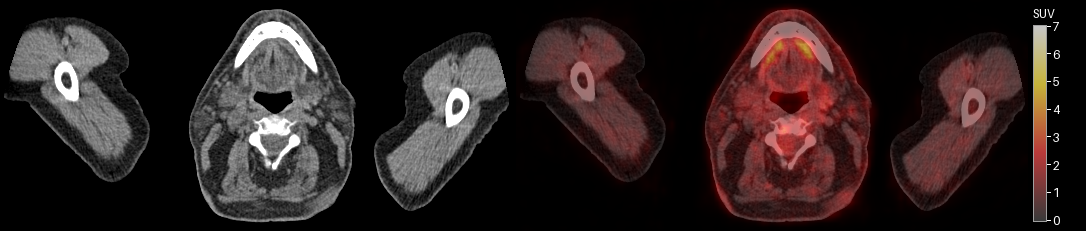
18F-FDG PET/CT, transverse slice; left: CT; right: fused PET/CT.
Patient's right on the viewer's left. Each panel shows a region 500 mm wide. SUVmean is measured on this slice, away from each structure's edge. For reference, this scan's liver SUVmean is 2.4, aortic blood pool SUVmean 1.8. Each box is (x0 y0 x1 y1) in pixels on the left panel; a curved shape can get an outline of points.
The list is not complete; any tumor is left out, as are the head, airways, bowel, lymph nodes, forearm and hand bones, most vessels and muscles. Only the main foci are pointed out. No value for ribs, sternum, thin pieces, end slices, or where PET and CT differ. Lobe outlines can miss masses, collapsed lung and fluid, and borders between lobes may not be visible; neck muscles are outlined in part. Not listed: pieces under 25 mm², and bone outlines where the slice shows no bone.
Level of the upper cervical spine.
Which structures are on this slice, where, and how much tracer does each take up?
On this slice:
- Left humerus: (445 88 468 127); SUVmean about 1.1
- Right humerus: (55 61 78 100); SUVmean about 0.9
- Cervical vertebrae (parts of two levels): (249 118 294 141) and (291 135 299 141) and (251 139 267 155) and (272 139 297 168)
A focus of increased uptake lies at the level of the upper neck, over 4 cm in front of the spine, at (280 40 295 58); peak SUV 4.5 in this picture. A focus of increased uptake lies at the level of the upper neck, over 4 cm in front of the spine, at (250 41 266 63); peak SUV 4.3 in this picture.